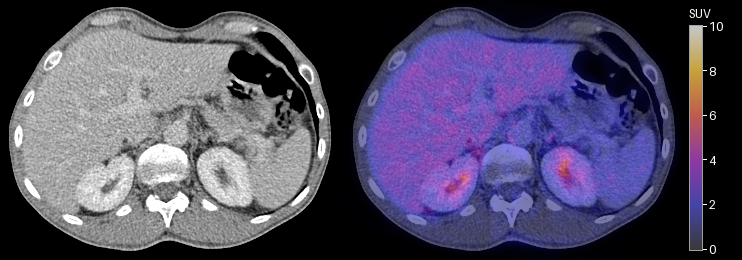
PET/CT with FDG, axial view; left: CT; right: fused PET/CT.
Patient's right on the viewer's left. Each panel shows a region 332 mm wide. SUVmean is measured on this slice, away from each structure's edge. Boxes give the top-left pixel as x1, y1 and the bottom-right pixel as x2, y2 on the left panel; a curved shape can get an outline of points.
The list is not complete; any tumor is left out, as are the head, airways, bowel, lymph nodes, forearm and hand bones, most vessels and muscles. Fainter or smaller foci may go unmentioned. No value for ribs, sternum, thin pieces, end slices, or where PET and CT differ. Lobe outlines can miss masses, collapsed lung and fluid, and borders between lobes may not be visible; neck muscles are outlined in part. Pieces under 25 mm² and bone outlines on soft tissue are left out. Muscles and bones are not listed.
Level of the lung bases and upper abdomen.
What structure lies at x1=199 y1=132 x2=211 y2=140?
Left adrenal gland.
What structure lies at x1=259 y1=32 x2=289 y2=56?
Left upper lobe.
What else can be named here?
Portal and splenic vein: x1=121 y1=69 x2=151 y2=111 and x1=252 y1=134 x2=271 y2=148; SUVmean 2.2, below the liver
Pancreas: x1=204 y1=108 x2=237 y2=139; SUVmean 1.9, below the liver
Spleen: x1=250 y1=128 x2=311 y2=207; SUVmean 2.0, below the liver
Liver: x1=24 y1=29 x2=235 y2=213; SUVmean 2.8
Stomach: x1=218 y1=71 x2=272 y2=134; SUVmean 1.6, below the liver
Right kidney: x1=76 y1=154 x2=134 y2=211; SUVmean 3.0, similar to the liver
Left kidney: x1=196 y1=148 x2=252 y2=205; SUVmean 3.0, similar to the liver
Aorta: x1=164 y1=121 x2=188 y2=145; SUVmean 2.0, below the liver
Left lower lobe: outline 283,55 284,57 291,55 295,70 308,86 317,117 317,125 310,107 309,95 289,66 279,57
Inferior vena cava: x1=126 y1=117 x2=155 y2=144; SUVmean 3.0, similar to the liver
Right adrenal gland: x1=121 y1=143 x2=137 y2=147
On PET there is increased uptake at x1=213 y1=155 x2=225 y2=178, in or next to the left kidney (peak SUV 5.9 in this picture). Increased uptake in or close to the right kidney lies at x1=101 y1=183 x2=113 y2=194 and x1=115 y1=172 x2=124 y2=184; highest among them: peak SUV 5.7 in this picture.